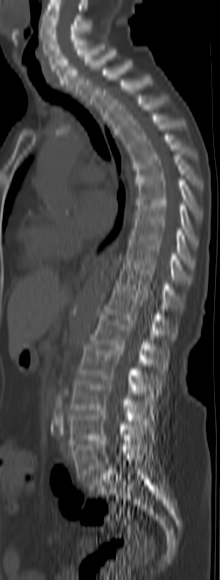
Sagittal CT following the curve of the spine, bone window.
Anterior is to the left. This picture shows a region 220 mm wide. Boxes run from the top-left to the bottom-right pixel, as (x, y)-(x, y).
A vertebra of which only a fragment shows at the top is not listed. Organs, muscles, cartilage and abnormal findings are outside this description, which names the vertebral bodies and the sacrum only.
Vertebral bodies, top to bottom:
C2: (42, 0)-(59, 19) (only partly shown)
C3: (41, 20)-(56, 34)
C4: (42, 38)-(58, 51)
C5: (50, 53)-(65, 65)
C6: (59, 65)-(73, 80)
C7: (67, 75)-(83, 89)
T1: (82, 83)-(98, 99)
T2: (96, 94)-(114, 114)
T3: (108, 108)-(129, 129)
T4: (118, 124)-(143, 145)
T5: (130, 140)-(155, 164)
T6: (137, 160)-(163, 179)
T7: (138, 180)-(165, 199)
T8: (137, 200)-(165, 219)
T9: (135, 224)-(163, 239)
T10: (128, 240)-(158, 264)
T11: (119, 270)-(151, 294)
T12: (105, 290)-(139, 319)
L1: (95, 319)-(129, 346)
L2: (80, 345)-(118, 379)
L3: (73, 380)-(109, 409)
L4: (70, 415)-(103, 439)
L5: (74, 440)-(107, 474)
Sacrum and coccyx: (89, 465)-(180, 564)